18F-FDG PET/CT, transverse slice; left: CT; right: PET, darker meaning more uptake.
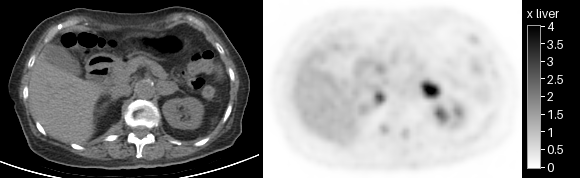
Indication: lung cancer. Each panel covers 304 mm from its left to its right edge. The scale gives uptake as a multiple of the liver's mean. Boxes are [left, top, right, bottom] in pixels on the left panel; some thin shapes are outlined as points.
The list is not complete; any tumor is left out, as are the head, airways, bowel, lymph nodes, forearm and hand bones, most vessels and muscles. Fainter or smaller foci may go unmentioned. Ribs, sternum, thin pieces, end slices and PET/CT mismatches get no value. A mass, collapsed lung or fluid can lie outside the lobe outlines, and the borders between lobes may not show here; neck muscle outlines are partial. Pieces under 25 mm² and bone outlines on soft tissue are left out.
The slice passes through the abdomen.
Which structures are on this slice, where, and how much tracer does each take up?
| Structure | Location | Uptake |
|---|---|---|
| right adrenal gland | [111, 97, 115, 101] | - |
| gallbladder | [41, 44, 80, 74] | mean uptake 0.8 times the liver's |
| left kidney | [162, 97, 203, 129] | mean uptake 1.2 times the liver's |
| liver | [29, 54, 102, 142] | mean uptake on this slice 1.0 times the whole liver's mean |
| pancreas | [111, 57, 166, 82] | mean uptake 1.0 times the liver's |
| stomach | [130, 35, 149, 43] and [166, 39, 176, 47] | - |
| aorta | [134, 80, 154, 97] | mean uptake 0.7 times the liver's |
| inferior vena cava | [108, 84, 130, 96] | - |
| left deep back muscles | [144, 141, 187, 158] | mean uptake 0.3 times the liver's |
| right deep back muscles | [89, 142, 134, 157] | mean uptake 0.3 times the liver's |
| vertebrae (parts of two levels) | [128, 100, 157, 116] and [125, 116, 149, 126] and [148, 122, 153, 126] and [128, 133, 133, 140] and [148, 134, 153, 141] and [129, 137, 150, 157] | - |
| right ribs | [29, 56, 34, 66] and [24, 88, 27, 97] and [36, 122, 44, 134] and [105, 136, 116, 140] and [71, 144, 82, 148] | - |
| left ribs | [216, 43, 223, 52] and [229, 69, 233, 79] and [224, 105, 231, 120] and [195, 138, 208, 145] and [171, 141, 180, 144] | - |
Increased uptake in or close to the left kidney lies at [174, 110, 180, 118]; peak uptake 2.5 times the liver's mean.
Further areas of uptake in the abdomen or pelvis: [159, 82, 176, 97] and [113, 93, 120, 101]; highest among them: peak above 4 times the liver's mean, the top of the scale.